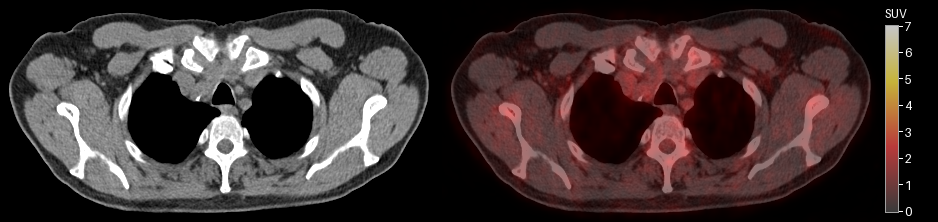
PET/CT with FDG, axial view; left: CT; right: fused PET/CT.
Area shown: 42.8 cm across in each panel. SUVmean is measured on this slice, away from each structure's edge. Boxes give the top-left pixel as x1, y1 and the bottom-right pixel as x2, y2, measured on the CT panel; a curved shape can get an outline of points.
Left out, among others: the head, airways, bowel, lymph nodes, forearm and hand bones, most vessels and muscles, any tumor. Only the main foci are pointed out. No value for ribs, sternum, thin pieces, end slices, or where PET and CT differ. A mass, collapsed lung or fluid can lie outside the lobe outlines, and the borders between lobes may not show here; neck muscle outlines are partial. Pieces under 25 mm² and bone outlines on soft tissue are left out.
The slice passes through the chest.
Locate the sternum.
At x1=192 y1=37 x2=218 y2=60 and x1=227 y1=36 x2=247 y2=58.
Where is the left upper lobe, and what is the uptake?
At x1=242 y1=77 x2=310 y2=157; SUVmean 0.5.
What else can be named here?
Right thyroid lobe: x1=208 y1=70 x2=221 y2=80
Left thyroid lobe: x1=222 y1=69 x2=238 y2=82
Vertebra: x1=205 y1=119 x2=247 y2=192; SUVmean 1.4
Right ribs: x1=152 y1=49 x2=173 y2=73 and x1=119 y1=89 x2=130 y2=119 and x1=199 y1=130 x2=207 y2=142 and x1=127 y1=142 x2=144 y2=162
Right clavicle: x1=181 y1=48 x2=202 y2=71; SUVmean 1.1
Left scapula: outline 375,94 386,99 385,105 370,120 368,147 377,160 366,165 363,151 357,146 349,147 307,177 315,163 324,160 359,131 363,106; SUVmean 1.4
Left clavicle: x1=242 y1=47 x2=270 y2=70; SUVmean 1.7
Right deep back muscles: x1=184 y1=159 x2=220 y2=187; SUVmean 0.8
Right upper lobe: x1=128 y1=74 x2=218 y2=161; SUVmean 0.5
Left ribs: x1=272 y1=66 x2=281 y2=76 and x1=301 y1=79 x2=318 y2=105 and x1=299 y1=137 x2=317 y2=158
Left deep back muscles: x1=231 y1=159 x2=260 y2=185; SUVmean 0.8
Right scapula: outline 62,102 76,106 81,137 92,149 106,153 107,158 121,169 127,187 107,164 93,158 85,163 82,177 71,172 79,161 80,151 71,122 57,110; SUVmean 1.5